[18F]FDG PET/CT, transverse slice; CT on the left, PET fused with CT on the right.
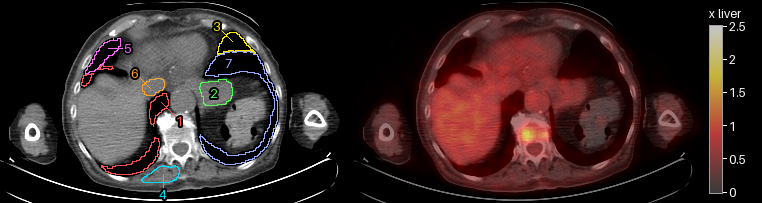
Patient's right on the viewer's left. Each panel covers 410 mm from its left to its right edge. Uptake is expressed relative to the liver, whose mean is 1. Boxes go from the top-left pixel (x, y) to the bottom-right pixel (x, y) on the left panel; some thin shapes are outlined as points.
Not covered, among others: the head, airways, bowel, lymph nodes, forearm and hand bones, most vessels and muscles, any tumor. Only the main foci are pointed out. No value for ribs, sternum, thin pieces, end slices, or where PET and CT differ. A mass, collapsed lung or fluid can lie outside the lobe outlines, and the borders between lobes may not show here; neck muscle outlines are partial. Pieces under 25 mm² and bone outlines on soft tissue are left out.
Level of the lung bases and upper abdomen.
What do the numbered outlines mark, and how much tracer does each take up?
1: right lower lobe
2: stomach
3: left upper lobe
4: right deep back muscles, mean uptake 0.4 times the liver's
5: right middle lobe
6: inferior vena cava, mean uptake 0.8 times the liver's
7: left lower lobe, mean uptake 0.2 times the liver's
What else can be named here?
Liver: (78, 77) to (144, 163); here 1.0 times the whole liver's mean
Spleen: (228, 99) to (260, 145)
Myocardium: (186, 38) to (207, 63)
Right ventricle: (139, 36) to (196, 66)
Aorta: (171, 88) to (195, 112); mean uptake 0.8 times the liver's
Left deep back muscles: (187, 162) to (230, 178); mean uptake 0.3 times the liver's
Left humerus: (305, 110) to (325, 127); mean uptake 0.3 times the liver's
Right humerus: (25, 123) to (39, 140); mean uptake 0.3 times the liver's
Vertebra: (161, 118) to (198, 165); mean uptake 1.3 times the liver's
Right ribs: (82, 56) to (90, 68) and (74, 82) to (79, 93) and (71, 105) to (75, 117) and (79, 142) to (89, 157) and (159, 149) to (164, 159) and (108, 174) to (126, 180)
Left ribs: (249, 41) to (257, 49) and (264, 63) to (269, 73) and (276, 86) to (281, 97) and (273, 123) to (279, 139) and (199, 147) to (210, 159) and (239, 160) to (254, 168)